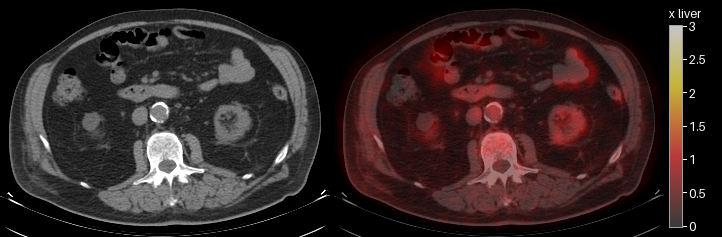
PET/CT with FDG, axial slice; left: CT; right: fused PET/CT.
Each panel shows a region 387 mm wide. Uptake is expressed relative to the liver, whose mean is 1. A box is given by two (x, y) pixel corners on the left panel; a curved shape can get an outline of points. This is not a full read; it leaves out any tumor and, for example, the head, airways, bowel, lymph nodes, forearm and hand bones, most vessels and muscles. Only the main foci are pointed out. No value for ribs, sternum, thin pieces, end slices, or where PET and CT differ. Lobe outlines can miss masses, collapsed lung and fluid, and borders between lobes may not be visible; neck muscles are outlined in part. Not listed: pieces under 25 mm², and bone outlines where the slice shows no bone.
Abdomen.
Anatomy and uptake:
- Left kidney: (214, 104)-(252, 141); mean uptake 0.8 times the liver's
- Right kidney: (82, 112)-(100, 136)
- Aorta: (150, 101)-(168, 122); mean uptake 0.8 times the liver's
- Inferior vena cava: (132, 107)-(147, 125); mean uptake 0.7 times the liver's
- Left deep back muscles: (178, 173)-(238, 209); mean uptake 0.3 times the liver's
- Right deep back muscles: (104, 185)-(167, 210); mean uptake 0.3 times the liver's
- Left psoas: (186, 135)-(201, 162)
- Right psoas: (134, 142)-(145, 171)
- Vertebrae (parts of two levels): (134, 133)-(203, 184) and (179, 176)-(184, 181); mean uptake 0.8 times the liver's
- Right ribs: (40, 137)-(48, 149) and (81, 182)-(90, 188)
- Left ribs: (276, 145)-(287, 163) and (240, 174)-(251, 179)